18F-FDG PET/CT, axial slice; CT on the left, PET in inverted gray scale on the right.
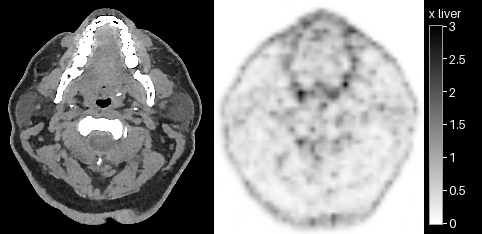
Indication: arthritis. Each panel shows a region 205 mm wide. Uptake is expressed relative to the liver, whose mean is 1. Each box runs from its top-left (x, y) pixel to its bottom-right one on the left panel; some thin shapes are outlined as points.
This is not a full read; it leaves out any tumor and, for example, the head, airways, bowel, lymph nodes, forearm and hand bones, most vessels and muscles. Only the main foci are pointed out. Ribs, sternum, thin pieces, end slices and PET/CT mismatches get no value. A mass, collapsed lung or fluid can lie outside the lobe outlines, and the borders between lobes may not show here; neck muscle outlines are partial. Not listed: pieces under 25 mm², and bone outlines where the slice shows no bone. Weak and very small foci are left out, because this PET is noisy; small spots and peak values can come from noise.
Level of the upper cervical spine.
Structures:
Cervical vertebra: (76, 116) to (124, 140) and (96, 156) to (101, 166); about 0.5 x liver
There is a focus of increased uptake at the level of the upper neck, left of the midline, in front of the spine (peak above the display maximum of 3 x liver), at (127, 73) to (137, 89). A focus of increased uptake lies at the level of the upper neck, right of the midline, in front of the spine, at (78, 82) to (100, 102); up to 2.9 x liver. Focal uptake at the level of the upper neck, over 4 cm in front of the spine, at (126, 21) to (143, 37): up to 2.2 x liver. Focal uptake at the level of the upper neck, near the midline, in front of the spine, at (101, 82) to (126, 99): up to 2.0 x liver.